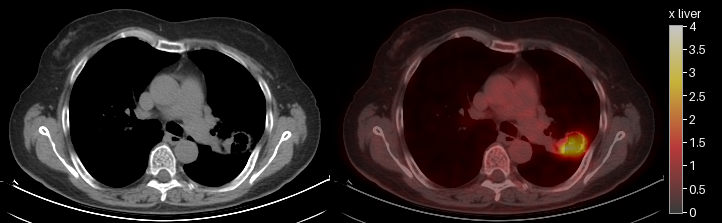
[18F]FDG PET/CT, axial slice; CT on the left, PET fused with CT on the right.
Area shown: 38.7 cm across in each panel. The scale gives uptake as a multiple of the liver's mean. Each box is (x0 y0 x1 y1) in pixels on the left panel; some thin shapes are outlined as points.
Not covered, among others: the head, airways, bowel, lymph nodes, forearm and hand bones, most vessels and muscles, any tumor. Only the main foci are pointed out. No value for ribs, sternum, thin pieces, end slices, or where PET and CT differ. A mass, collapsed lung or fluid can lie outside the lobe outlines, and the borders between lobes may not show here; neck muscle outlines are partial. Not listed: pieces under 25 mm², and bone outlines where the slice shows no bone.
Thoracic level.
| Structure | Location | Uptake |
|---|---|---|
| left lower lobe | (184 144 247 186) | mean uptake 0.4 times the liver's |
| right lower lobe | (84 132 162 187) | mean uptake 0.3 times the liver's |
| left upper lobe | (188 50 265 142) | mean uptake 0.3 times the liver's |
| right upper lobe | (69 38 178 164) | mean uptake 0.2 times the liver's |
| aorta | (150 75 177 101) and (174 139 197 163) | mean uptake 0.7 times the liver's |
| pulmonary artery | (163 80 208 142) | mean uptake 0.7 times the liver's |
| left deep back muscles | (168 189 196 203) | mean uptake 0.3 times the liver's |
| right deep back muscles | (129 188 159 202) | mean uptake 0.4 times the liver's |
| left scapula | (250 131 290 182) | - |
| right scapula | outline 42,126 47,129 57,153 75,170 78,177 68,169 56,154 50,139 40,132 39,129 | - |
| sternum | (157 40 183 52) | - |
| vertebrae (parts of two levels) | (150 146 175 175) and (148 180 191 191) and (161 192 165 199) | mean uptake 0.7 times the liver's |
| right ribs | (115 33 123 38) and (71 58 85 82) and (63 109 68 132) and outline 72,156 76,157 90,176 98,182 98,188 92,186 82,177 72,160 | - |
| left ribs | (225 51 244 65) and (260 81 270 98) and (265 114 272 131) and outline 255,150 258,151 257,156 250,172 234,188 215,191 201,190 192,185 191,183 194,182 210,188 227,186 242,172 | - |
There is a focus of increased uptake in the chest, left of the midline, next to the left upper lobe and the left lower lobe (peak uptake 3.6 times the liver's mean), at (221 132 254 158).